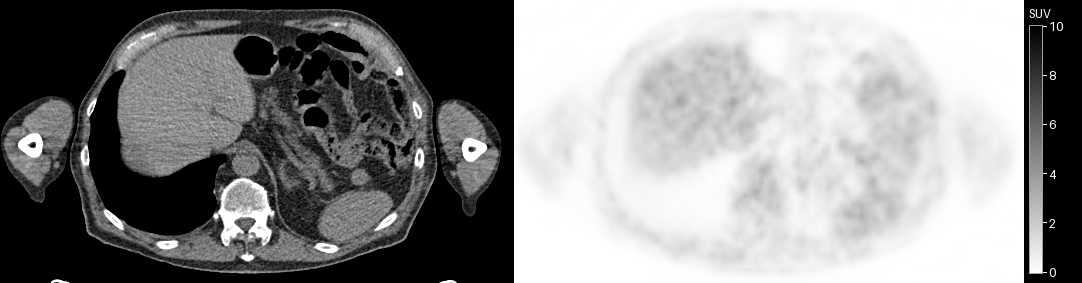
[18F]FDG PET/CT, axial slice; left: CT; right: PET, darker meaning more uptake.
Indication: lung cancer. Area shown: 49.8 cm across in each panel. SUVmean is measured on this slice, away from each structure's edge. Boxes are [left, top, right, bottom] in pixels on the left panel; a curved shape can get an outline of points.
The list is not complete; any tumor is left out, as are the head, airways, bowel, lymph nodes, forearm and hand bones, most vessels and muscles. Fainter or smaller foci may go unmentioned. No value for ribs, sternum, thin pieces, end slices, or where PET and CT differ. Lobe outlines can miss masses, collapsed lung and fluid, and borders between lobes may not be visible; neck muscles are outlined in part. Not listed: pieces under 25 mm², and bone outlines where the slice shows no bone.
Lower chest and upper abdomen.
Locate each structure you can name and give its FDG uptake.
On this slice:
- Left adrenal gland: [278, 166, 296, 188]
- Liver: [117, 34, 254, 176]; SUVmean 2.0
- Right lower lobe: outline 117,72 122,72 114,94 116,128 112,134 117,137 109,138 111,144 117,144 110,145 108,151 111,153 102,159 106,175 120,174 110,176 110,180 116,182 111,184 113,190 121,187 122,194 134,194 136,190 176,190 182,194 186,184 180,178 172,178 170,182 154,180 173,177 198,162 212,166 208,163 209,158 223,157 213,177 213,210 205,221 190,230 170,234 144,230 124,221 104,204 92,173 89,154 91,117 107,80 and [128, 172, 143, 178]; SUVmean 0.3
- Pancreas: outline 271,88 276,92 279,107 302,131 300,144 319,157 320,167 325,169 333,183 331,190 321,187 316,174 304,171 300,157 284,137 286,128 274,121 270,107 260,104 261,95; SUVmean 1.0
- Spleen: [318, 191, 393, 241]; SUVmean 2.1
- Stomach: [234, 34, 277, 79]; SUVmean 0.2
- Aorta: [232, 151, 259, 176]; SUVmean 1.8
- Portal and splenic vein: [277, 134, 302, 168]
- Left deep back muscles: [255, 237, 313, 261]; SUVmean 1.0
- Right deep back muscles: [183, 237, 240, 259]; SUVmean 1.1
- Left humerus: [462, 138, 486, 161]; SUVmean 0.7
- Right humerus: [18, 133, 42, 157]; SUVmean 0.5
- Vertebrae (parts of two levels): [218, 178, 271, 245] and [243, 255, 251, 259]; SUVmean 1.8
- Right ribs: [87, 98, 96, 114] and [81, 146, 88, 164] and [104, 209, 122, 228] and [157, 242, 176, 248]
- Left ribs: [412, 102, 420, 117] and [415, 148, 424, 167] and [375, 214, 396, 230] and [315, 243, 337, 251]